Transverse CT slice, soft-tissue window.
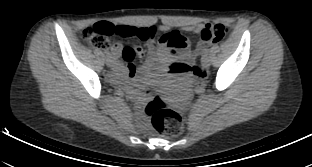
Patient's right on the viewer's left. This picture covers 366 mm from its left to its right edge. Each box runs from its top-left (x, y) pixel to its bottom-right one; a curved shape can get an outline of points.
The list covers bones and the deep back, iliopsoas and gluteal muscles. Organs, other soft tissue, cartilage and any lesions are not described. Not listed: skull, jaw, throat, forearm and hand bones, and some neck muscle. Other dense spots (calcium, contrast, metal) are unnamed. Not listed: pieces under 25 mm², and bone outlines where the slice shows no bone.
The slice passes through the pelvis.
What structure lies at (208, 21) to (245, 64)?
Left iliopsoas.
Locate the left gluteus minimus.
At (239, 30) to (262, 79).
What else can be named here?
Left gluteus maximus: outline (273, 83) (274, 96) (263, 110) (205, 138) (194, 137) (196, 129) (225, 104)
Right ilium: outline (56, 24) (73, 55) (96, 74) (100, 86) (98, 96) (91, 95) (67, 67) (57, 37)
Left gluteus medius: (234, 27) to (280, 93)
Right iliopsoas: (67, 32) to (103, 70)
Sacrum: (146, 139) to (185, 149) and (130, 137) to (141, 143)
Left ilium: (216, 31) to (249, 90)
Right gluteus maximus: outline (41, 87) (65, 95) (107, 116) (122, 129) (128, 142) (119, 141) (102, 131) (54, 112) (44, 102)
Right gluteus medius: outline (40, 33) (45, 36) (48, 62) (87, 99) (55, 91) (36, 79) (31, 69) (28, 50) (32, 39)
Right gluteus minimus: outline (49, 28) (53, 31) (62, 61) (80, 85) (66, 77) (50, 60) (47, 53)